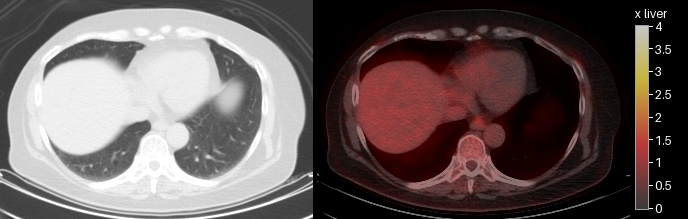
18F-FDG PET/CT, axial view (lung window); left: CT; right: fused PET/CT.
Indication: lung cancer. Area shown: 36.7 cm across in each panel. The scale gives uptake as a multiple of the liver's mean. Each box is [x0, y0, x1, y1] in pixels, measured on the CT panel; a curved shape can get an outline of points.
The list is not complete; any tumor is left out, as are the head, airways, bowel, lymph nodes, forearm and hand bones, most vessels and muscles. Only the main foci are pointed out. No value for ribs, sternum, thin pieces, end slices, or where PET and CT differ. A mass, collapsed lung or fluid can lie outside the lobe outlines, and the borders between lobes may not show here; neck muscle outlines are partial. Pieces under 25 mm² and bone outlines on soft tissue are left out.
Level of the lung bases and upper abdomen.
Anatomy and uptake:
- Liver: [41, 62, 128, 152]; here 0.9 times the whole liver's mean
- Left lower lobe: [173, 71, 261, 179]; mean uptake 0.2 times the liver's
- Right lower lobe: [50, 120, 151, 181]; mean uptake 0.4 times the liver's
- Right middle lobe: [44, 39, 144, 77]; mean uptake 0.2 times the liver's
- Left upper lobe: [205, 38, 254, 83]; mean uptake 0.1 times the liver's
- Myocardium: [163, 52, 211, 114]
- Right atrium: [132, 89, 152, 104]
- Left ventricle: [178, 59, 204, 100]
- Right ventricle: [136, 51, 190, 95]; mean uptake 0.7 times the liver's
- Aorta: [166, 124, 188, 147]; mean uptake 0.6 times the liver's
- Inferior vena cava: [129, 106, 148, 120]; mean uptake 0.9 times the liver's
- Left deep back muscles: [158, 178, 190, 192]; mean uptake 0.4 times the liver's
- Right deep back muscles: [120, 178, 149, 193]; mean uptake 0.5 times the liver's
- Vertebrae (parts of two levels): [130, 135, 177, 181] and [151, 179, 155, 191]
- Right ribs: [41, 47, 56, 63] and [35, 86, 40, 105] and [40, 127, 51, 152] and outline 124,173 125,180 120,183 102,188 91,186 93,183 103,183 115,179
- Left ribs: [220, 40, 243, 54] and [256, 65, 266, 81] and [262, 97, 267, 115] and [247, 133, 260, 158] and [184, 174, 214, 185]